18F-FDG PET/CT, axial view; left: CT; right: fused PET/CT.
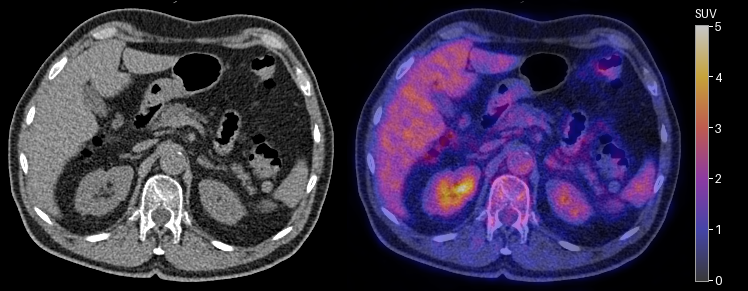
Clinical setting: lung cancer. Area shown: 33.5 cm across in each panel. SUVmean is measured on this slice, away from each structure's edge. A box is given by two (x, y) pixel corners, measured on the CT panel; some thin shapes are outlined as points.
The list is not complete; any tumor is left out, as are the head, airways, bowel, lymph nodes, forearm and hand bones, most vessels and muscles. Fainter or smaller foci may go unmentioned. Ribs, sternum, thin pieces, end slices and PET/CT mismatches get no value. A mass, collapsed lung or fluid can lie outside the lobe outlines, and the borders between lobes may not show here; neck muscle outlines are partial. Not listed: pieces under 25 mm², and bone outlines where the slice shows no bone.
The slice passes through the abdomen.
On this slice:
Left adrenal gland: (198, 156)-(224, 169)
Right adrenal gland: (124, 153)-(140, 158)
Gallbladder: (82, 84)-(106, 115); SUVmean 1.5, below the liver
Left kidney: (199, 179)-(246, 225); SUVmean 2.0, similar to the liver
Right kidney: (74, 165)-(134, 215); SUVmean 2.5, similar to the liver
Liver: outline (111, 39) (123, 42) (127, 49) (177, 58) (163, 71) (130, 72) (129, 83) (112, 95) (101, 94) (89, 80) (81, 85) (83, 101) (95, 116) (98, 128) (63, 165) (52, 189) (53, 201) (60, 212) (50, 214) (39, 205) (30, 183) (28, 139) (34, 116) (39, 102) (59, 73) (85, 50); SUVmean 2.3
Pancreas: (155, 102)-(204, 126) and (231, 164)-(254, 192); SUVmean 1.4, below the liver
Spleen: (275, 159)-(307, 206) and (262, 201)-(271, 208); SUVmean 2.1, similar to the liver
Stomach: (145, 52)-(223, 103); SUVmean 0.4, well below the liver
Aorta: (159, 145)-(186, 174); SUVmean 1.8, below the liver
Inferior vena cava: (133, 139)-(154, 151)
Portal and splenic vein: (171, 115)-(203, 132)
Left deep back muscles: (167, 235)-(234, 268); SUVmean 0.8
Right deep back muscles: (82, 230)-(152, 261); SUVmean 0.9
Vertebrae (parts of two levels): (139, 175)-(181, 241) and (155, 247)-(163, 252); SUVmean 2.0
Right ribs: (50, 64)-(61, 78) and (27, 107)-(33, 123) and (21, 153)-(26, 171) and (34, 207)-(49, 221) and (87, 235)-(106, 240)
Left ribs: (302, 82)-(309, 94) and (315, 124)-(318, 140) and (308, 175)-(315, 191) and (275, 227)-(291, 238) and (213, 242)-(232, 249)
On PET there is increased uptake at (107, 183)-(122, 193), in or next to the right kidney (peak SUV 4.8 in this picture).